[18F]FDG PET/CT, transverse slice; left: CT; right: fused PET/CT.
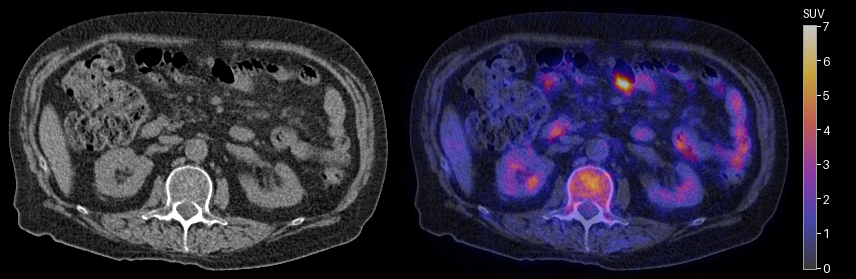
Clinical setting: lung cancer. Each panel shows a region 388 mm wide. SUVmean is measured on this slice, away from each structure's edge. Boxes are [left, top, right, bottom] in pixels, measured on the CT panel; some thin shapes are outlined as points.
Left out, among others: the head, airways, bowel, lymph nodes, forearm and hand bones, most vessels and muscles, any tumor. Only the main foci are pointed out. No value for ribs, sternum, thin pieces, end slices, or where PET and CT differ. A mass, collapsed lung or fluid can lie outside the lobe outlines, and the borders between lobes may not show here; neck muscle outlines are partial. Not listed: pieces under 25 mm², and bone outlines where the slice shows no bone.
Abdomen.
[{"structure": "left kidney", "location": "[240, 163, 302, 207]", "uptake": "mean SUV 1.9"}, {"structure": "right kidney", "location": "[95, 148, 152, 196]", "uptake": "mean SUV 2.1"}, {"structure": "liver", "location": "[39, 105, 72, 193]"}, {"structure": "pancreas", "location": "[173, 122, 182, 127]"}, {"structure": "aorta", "location": "[184, 138, 208, 161]", "uptake": "mean SUV 1.3"}, {"structure": "IVC", "location": "[160, 135, 180, 144]"}, {"structure": "left paraspinal muscles", "location": "[192, 225, 262, 254]", "uptake": "mean SUV 0.9"}, {"structure": "right paraspinal muscles", "location": "[107, 220, 180, 248]", "uptake": "mean SUV 0.8"}, {"structure": "left psoas muscle", "location": "[216, 180, 226, 208]"}, {"structure": "right psoas muscle", "location": "[150, 177, 160, 204]"}, {"structure": "vertebra", "location": "outline 182,167 200,168 209,176 212,190 210,191 209,201 207,202 207,209 213,216 220,217 226,222 226,224 221,224 220,222 207,224 203,221 191,222 187,227 186,239 184,240 186,243 186,250 184,247 184,227 178,219 162,219 157,216 150,216 146,219 142,218 144,214 149,213 150,211 160,210 165,206 165,203 167,202 168,176 171,171", "uptake": "mean SUV 3.5"}, {"structure": "right ribs", "location": "[39, 157, 46, 168] and [76, 206, 86, 213]"}, {"structure": "left rib", "location": "[292, 219, 303, 224]"}]
On PET there is increased uptake at [128, 178, 134, 185], in or next to the right kidney (SUV up to 4.6 here).
Further areas of uptake in the abdomen or pelvis: [214, 74, 230, 91]; peak above the display maximum of SUV 7.